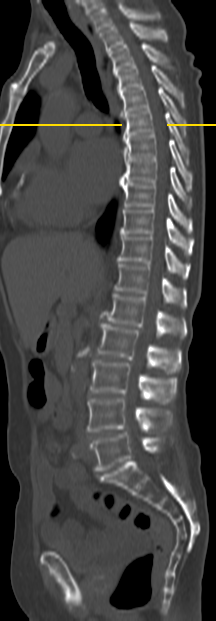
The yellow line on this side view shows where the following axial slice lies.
The slice is at T6.
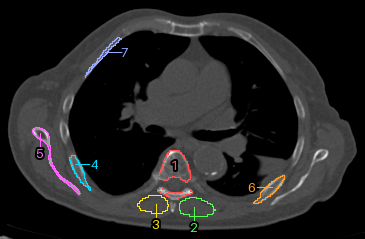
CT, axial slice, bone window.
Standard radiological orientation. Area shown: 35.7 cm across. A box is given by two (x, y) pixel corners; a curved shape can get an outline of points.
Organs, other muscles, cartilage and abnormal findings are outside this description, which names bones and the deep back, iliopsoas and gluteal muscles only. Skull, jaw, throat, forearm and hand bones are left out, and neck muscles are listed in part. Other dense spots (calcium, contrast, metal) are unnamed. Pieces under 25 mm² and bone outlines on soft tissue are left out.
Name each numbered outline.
1: T6
2: left paraspinal muscles
3: right paraspinal muscles
4: right rib 6
5: right scapula
6: left rib 6
7: right rib 3
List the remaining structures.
Part of T5: (169, 201)-(175, 211)
Left rib 3: (243, 32)-(284, 77)
Left rib 4: (294, 97)-(304, 118)
Left rib 5: (292, 138)-(303, 166)
Right rib 4: (63, 95)-(73, 113)
Right rib 5: (60, 122)-(68, 143)
Right rib 7: (152, 176)-(156, 185)
Sternum: (168, 22)-(203, 36)
Left scapula: outline (318, 149) (326, 149) (326, 157) (311, 167) (300, 186) (271, 204) (275, 197) (289, 191) (298, 183) (308, 170) (313, 155)